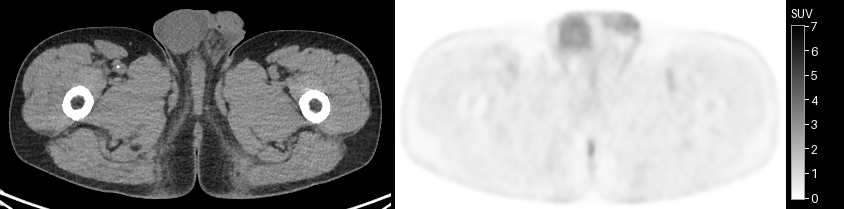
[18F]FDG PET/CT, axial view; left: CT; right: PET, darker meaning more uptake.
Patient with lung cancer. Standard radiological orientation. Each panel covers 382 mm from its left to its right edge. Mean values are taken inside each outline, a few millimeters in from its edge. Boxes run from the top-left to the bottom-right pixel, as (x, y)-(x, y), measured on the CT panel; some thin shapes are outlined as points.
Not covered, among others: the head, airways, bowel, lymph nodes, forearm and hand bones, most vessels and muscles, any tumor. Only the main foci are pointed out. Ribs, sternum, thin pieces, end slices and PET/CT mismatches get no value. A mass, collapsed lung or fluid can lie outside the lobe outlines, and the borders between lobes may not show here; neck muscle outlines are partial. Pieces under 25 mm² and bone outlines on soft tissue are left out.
Upper thighs.
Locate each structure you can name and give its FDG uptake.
[{"structure": "left gluteus maximus", "location": "(249, 135)-(340, 183)", "uptake": "mean SUV 0.5"}, {"structure": "right gluteus maximus", "location": "(52, 133)-(152, 182)", "uptake": "mean SUV 0.5"}, {"structure": "left femur", "location": "(299, 89)-(329, 123)", "uptake": "mean SUV 0.5"}, {"structure": "right femur", "location": "(62, 86)-(93, 120)", "uptake": "mean SUV 0.4"}]